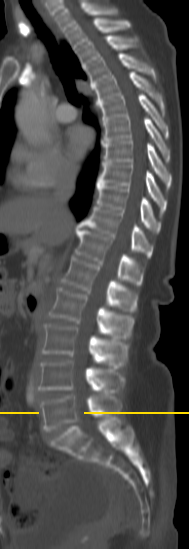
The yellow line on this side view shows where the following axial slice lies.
The slice is at L5.
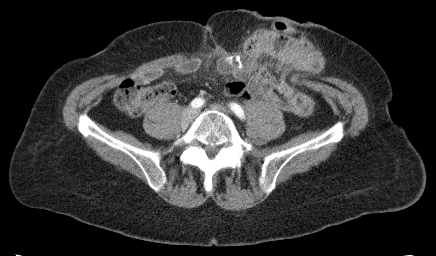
Axial CT, soft-tissue window.
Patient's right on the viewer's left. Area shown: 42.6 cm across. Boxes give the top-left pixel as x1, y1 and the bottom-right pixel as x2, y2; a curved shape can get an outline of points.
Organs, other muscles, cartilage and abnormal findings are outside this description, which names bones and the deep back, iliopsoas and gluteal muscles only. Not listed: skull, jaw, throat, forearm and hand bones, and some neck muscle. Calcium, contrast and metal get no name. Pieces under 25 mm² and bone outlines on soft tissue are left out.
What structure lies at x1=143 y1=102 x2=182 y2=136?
Right psoas.
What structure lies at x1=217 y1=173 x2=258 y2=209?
Left deep back muscles.
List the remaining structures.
Left iliacus: x1=274 y1=140 x2=290 y2=149
Right ilium: outline 83,113 106,134 140,150 158,154 158,166 166,176 162,187 156,192 150,186 147,176 132,156 89,133 83,135 77,129 77,120
Right gluteus medius: outline 86,137 129,156 141,170 141,178 134,178 94,153 83,142
Left gluteus medius: x1=279 y1=145 x2=335 y2=181
Right deep back muscles: x1=167 y1=165 x2=204 y2=206
Left ilium: outline 337,122 343,123 343,136 338,141 291,156 276,174 273,189 267,195 263,192 259,179 265,157 315,139
Right iliacus: x1=113 y1=131 x2=144 y2=146
L5 vertebra: x1=176 y1=111 x2=249 y2=152 and outline 199,150 211,162 220,151 226,151 235,162 235,166 223,166 213,171 210,189 203,186 207,176 205,171 185,161
Left psoas: x1=245 y1=102 x2=282 y2=139